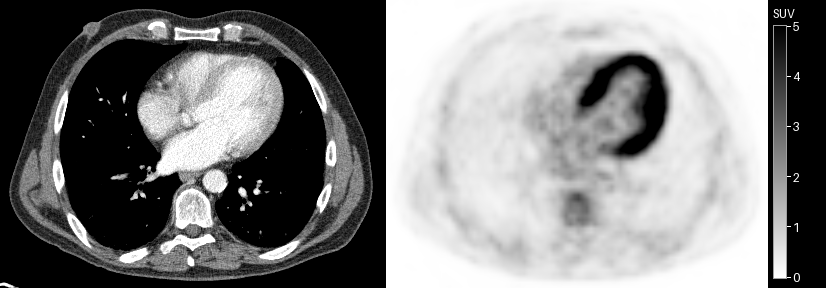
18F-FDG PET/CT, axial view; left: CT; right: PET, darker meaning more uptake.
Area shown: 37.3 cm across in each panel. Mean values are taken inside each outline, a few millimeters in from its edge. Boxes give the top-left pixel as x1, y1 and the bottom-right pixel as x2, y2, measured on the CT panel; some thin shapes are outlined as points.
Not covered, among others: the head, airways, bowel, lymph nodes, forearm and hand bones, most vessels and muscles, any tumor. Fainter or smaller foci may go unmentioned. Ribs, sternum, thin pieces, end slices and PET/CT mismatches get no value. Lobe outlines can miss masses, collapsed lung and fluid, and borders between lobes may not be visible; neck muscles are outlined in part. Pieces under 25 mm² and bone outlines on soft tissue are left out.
The slice passes through the chest.
On this slice:
- Lower lobe of the left lung: x1=216 y1=161 x2=322 y2=246; mean SUV 0.7
- Lower lobe of the right lung: x1=68 y1=147 x2=179 y2=249; mean SUV 0.6
- Middle lobe of the right lung: x1=60 y1=39 x2=184 y2=181; mean SUV 0.5
- Upper lobe of the left lung: x1=245 y1=58 x2=324 y2=175; mean SUV 0.5
- Heart muscle: outline 242,56 255,56 275,69 282,84 282,109 267,140 253,151 237,154 231,147 250,138 262,126 271,106 273,92 265,72 258,66 240,66 225,82 215,101 198,108 194,108 194,104 213,76; above the display maximum of SUV 5
- Left atrium: x1=165 y1=122 x2=232 y2=168; mean SUV 1.9
- Right atrium: x1=136 y1=84 x2=182 y2=138; mean SUV 1.6
- Left ventricle: x1=194 y1=66 x2=272 y2=145; mean SUV 2.7
- Right ventricle: x1=165 y1=50 x2=241 y2=106; mean SUV 1.9
- Aorta: x1=202 y1=169 x2=225 y2=192; mean SUV 1.6
- Left paraspinal muscles: x1=197 y1=246 x2=242 y2=265; mean SUV 0.8
- Right paraspinal muscles: x1=151 y1=247 x2=187 y2=268; mean SUV 0.8
- Sternum: x1=174 y1=28 x2=218 y2=40
- Vertebrae (parts of two levels): x1=176 y1=189 x2=212 y2=228 and x1=160 y1=235 x2=215 y2=252 and x1=188 y1=256 x2=193 y2=265; mean SUV 2.6
- Right ribs: x1=54 y1=93 x2=67 y2=132 and x1=54 y1=161 x2=64 y2=194 and x1=68 y1=215 x2=90 y2=246 and x1=122 y1=249 x2=147 y2=262
- Left ribs: x1=306 y1=73 x2=325 y2=112 and x1=326 y1=142 x2=335 y2=166 and x1=317 y1=186 x2=330 y2=212 and x1=260 y1=243 x2=296 y2=258